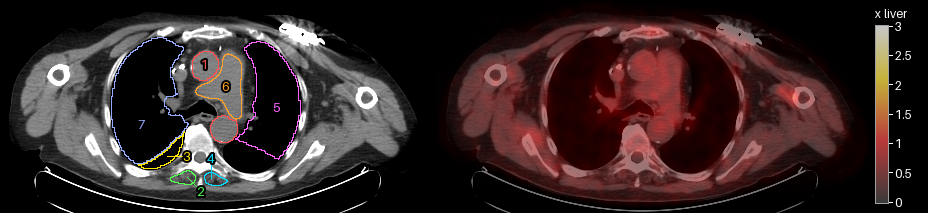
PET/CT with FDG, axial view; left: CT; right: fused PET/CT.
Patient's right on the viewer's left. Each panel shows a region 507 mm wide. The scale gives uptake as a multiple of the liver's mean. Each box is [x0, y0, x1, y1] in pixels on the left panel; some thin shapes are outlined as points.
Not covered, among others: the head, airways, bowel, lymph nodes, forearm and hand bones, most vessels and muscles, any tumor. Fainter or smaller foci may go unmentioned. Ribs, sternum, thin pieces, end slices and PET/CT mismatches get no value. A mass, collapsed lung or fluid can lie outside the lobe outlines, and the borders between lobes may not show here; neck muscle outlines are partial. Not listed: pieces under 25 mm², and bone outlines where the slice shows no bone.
Chest.
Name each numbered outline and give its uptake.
1: aorta, mean uptake 0.8 times the liver's
2: right deep back muscles, mean uptake 0.4 times the liver's
3: right lower lobe
4: left deep back muscles
5: left upper lobe, mean uptake 0.3 times the liver's
6: pulmonary artery, mean uptake 0.8 times the liver's
7: right upper lobe, mean uptake 0.3 times the liver's
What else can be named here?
Left lower lobe: [224, 140, 277, 172]; mean uptake 0.2 times the liver's
Left humerus: [356, 86, 376, 108]; mean uptake 0.5 times the liver's
Right humerus: [48, 64, 69, 85]; mean uptake 0.4 times the liver's
Left scapula: outline 316,140 323,144 322,151 303,161 281,179 282,175 302,160
Right scapula: outline 90,132 94,135 105,160 119,171 119,175 99,156 89,150 85,139
Sternum: [184, 25, 228, 40]
Vertebrae (parts of two levels): [187, 125, 211, 142] and outline 193,134 200,135 194,137 197,142 205,145 208,141 211,143 211,157 225,170 226,175 223,176 213,169 198,172 191,168 172,173 172,168 188,157 185,140 and [198, 178, 201, 186]
Right ribs: [150, 30, 167, 36] and [107, 56, 123, 85] and [105, 107, 110, 127] and [110, 139, 119, 155] and [124, 164, 153, 176]
Left ribs: [258, 35, 280, 51] and [298, 77, 306, 99] and [299, 113, 304, 130] and [285, 142, 296, 159] and [214, 150, 230, 169] and [235, 170, 274, 181]